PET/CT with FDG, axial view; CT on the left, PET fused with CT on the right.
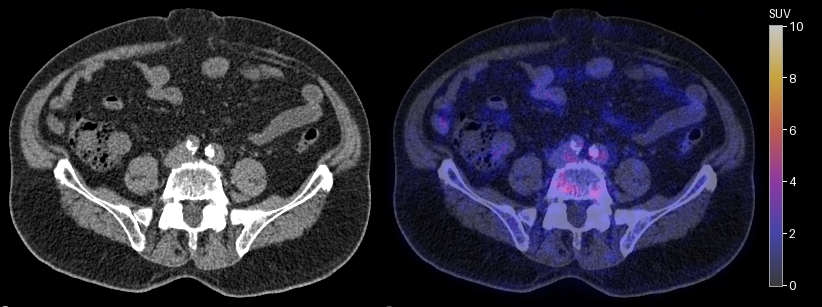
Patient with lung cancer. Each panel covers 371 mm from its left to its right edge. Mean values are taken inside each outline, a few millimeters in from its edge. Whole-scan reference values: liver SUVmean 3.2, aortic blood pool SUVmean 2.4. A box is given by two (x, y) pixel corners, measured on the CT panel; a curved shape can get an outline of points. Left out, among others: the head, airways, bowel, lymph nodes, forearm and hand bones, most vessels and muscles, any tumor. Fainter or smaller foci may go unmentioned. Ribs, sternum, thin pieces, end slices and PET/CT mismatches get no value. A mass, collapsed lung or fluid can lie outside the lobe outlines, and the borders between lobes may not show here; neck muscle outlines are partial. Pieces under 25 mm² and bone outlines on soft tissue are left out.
The slice passes through the pelvis.
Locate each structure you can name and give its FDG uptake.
Structures:
Left common iliac artery: (205, 145)-(224, 164); SUVmean 3.0, similar to the liver
Right common iliac artery: (182, 136)-(198, 152)
Left common iliac vein: (181, 154)-(195, 161)
Right common iliac vein: (162, 150)-(180, 167)
Left deep back muscles: (199, 234)-(234, 267); SUVmean 1.0
Right deep back muscles: (148, 230)-(187, 264); SUVmean 1.1
Left gluteus medius: (255, 191)-(324, 247); SUVmean 0.8
Right gluteus medius: (59, 188)-(124, 241); SUVmean 0.8
Left psoas: (231, 159)-(264, 196); SUVmean 1.1
Left iliacus: (256, 197)-(284, 209)
Right psoas: (127, 157)-(158, 192); SUVmean 1.1
Right iliacus: (93, 188)-(124, 202)
Left ilium: outline (322, 163) (331, 173) (331, 187) (319, 189) (311, 198) (271, 219) (258, 231) (246, 252) (239, 256) (236, 240) (251, 211) (266, 213) (294, 200); SUVmean 1.7
Right ilium: outline (61, 159) (69, 162) (78, 181) (88, 191) (113, 205) (129, 208) (143, 234) (143, 250) (139, 252) (131, 246) (121, 223) (109, 210) (54, 175) (54, 168); SUVmean 1.8
Sacrum: (230, 210)-(250, 224) and (135, 208)-(152, 224); SUVmean 1.6
Vertebra: (164, 163)-(226, 206) and (201, 207)-(220, 230) and outline (175, 214) (180, 214) (185, 227) (198, 230) (195, 233) (195, 247) (190, 246) (188, 242) (190, 233) (184, 227) (167, 227) (166, 229) (162, 227); SUVmean 2.6